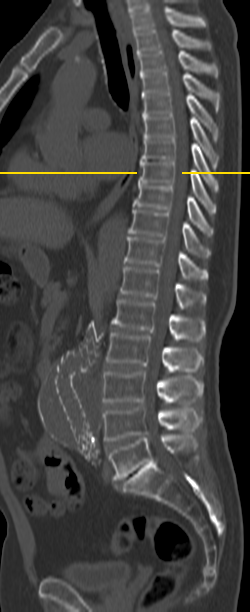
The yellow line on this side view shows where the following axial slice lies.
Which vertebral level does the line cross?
The slice is at T8.
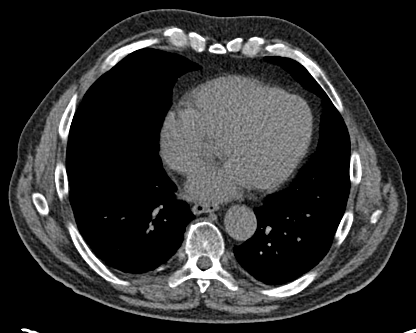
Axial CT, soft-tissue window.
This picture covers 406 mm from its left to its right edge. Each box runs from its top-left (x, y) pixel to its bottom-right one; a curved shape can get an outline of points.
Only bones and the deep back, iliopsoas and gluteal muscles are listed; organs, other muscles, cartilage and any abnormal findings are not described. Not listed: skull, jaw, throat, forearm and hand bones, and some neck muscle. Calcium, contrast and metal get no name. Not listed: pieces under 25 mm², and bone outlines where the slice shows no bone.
| Structure | Location |
|---|---|
| part of T7 | (197, 280) to (208, 292) |
| T8 | (168, 222) to (236, 290) |
| left rib 5 | outline (291, 51) (302, 53) (315, 64) (334, 89) (341, 111) (304, 64) (290, 56) |
| left rib 6 | (350, 155) to (360, 184) |
| left rib 7 | (336, 214) to (352, 245) |
| left rib 8 | outline (305, 275) (312, 275) (311, 281) (295, 293) (276, 296) (261, 291) (289, 285) |
| right rib 5 | outline (139, 41) (140, 47) (136, 48) (135, 51) (129, 52) (125, 57) (118, 58) (115, 64) (111, 65) (111, 68) (104, 68) (104, 60) (111, 53) (124, 48) (127, 44) |
| right rib 6 | (59, 95) to (75, 139) |
| right rib 7 | (56, 166) to (67, 199) |
| right rib 8 | outline (71, 226) (90, 253) (114, 277) (127, 284) (108, 281) (85, 261) (74, 244) |
| sternum | (209, 44) to (226, 53) |
| left scapula | (372, 211) to (379, 221) |
| right scapula | (33, 194) to (47, 214) |
| left paraspinal muscles | (208, 283) to (252, 304) |
| right paraspinal muscles | (148, 282) to (198, 302) |